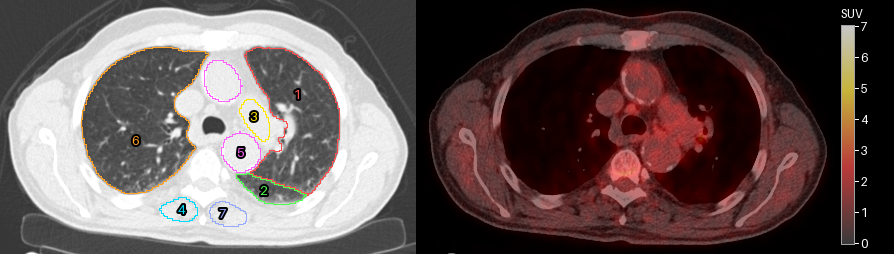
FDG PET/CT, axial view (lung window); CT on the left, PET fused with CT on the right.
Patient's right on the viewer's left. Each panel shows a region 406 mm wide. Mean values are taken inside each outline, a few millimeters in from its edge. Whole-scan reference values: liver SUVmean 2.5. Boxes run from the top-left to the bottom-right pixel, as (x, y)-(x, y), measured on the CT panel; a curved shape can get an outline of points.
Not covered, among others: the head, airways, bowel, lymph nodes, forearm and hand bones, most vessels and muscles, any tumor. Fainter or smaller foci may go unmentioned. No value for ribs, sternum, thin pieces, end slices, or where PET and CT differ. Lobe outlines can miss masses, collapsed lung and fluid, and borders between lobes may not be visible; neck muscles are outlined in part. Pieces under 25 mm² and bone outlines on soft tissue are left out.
The slice passes through the chest.
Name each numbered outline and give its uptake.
1: left upper lobe, SUVmean about 0.5, well below the liver
2: left lower lobe, SUVmean about 0.9, well below the liver
3: pulmonary artery, SUVmean about 2.1, below the liver
4: right deep back muscles, SUVmean about 0.9
5: aorta, SUVmean about 1.6, below the liver
6: right upper lobe, SUVmean about 0.5, well below the liver
7: left deep back muscles, SUVmean about 0.9
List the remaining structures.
Left scapula: outline (369, 153) (375, 153) (377, 157) (369, 167) (359, 173) (351, 196) (320, 225) (317, 225) (316, 223) (322, 217) (333, 211) (350, 193) (355, 183) (357, 169)
Right scapula: outline (42, 128) (48, 129) (52, 133) (55, 139) (56, 169) (59, 177) (68, 190) (70, 196) (87, 211) (88, 213) (87, 216) (81, 214) (79, 207) (72, 200) (59, 182) (54, 172) (53, 166) (54, 151) (52, 147) (49, 144) (42, 141) (39, 136) (39, 131)
Sternum: (198, 31)-(234, 50)
Vertebrae (parts of two levels): (190, 150)-(220, 183) and (181, 185)-(226, 206) and (199, 214)-(205, 223); SUVmean about 2.1
Right ribs: (73, 80)-(89, 127) and (81, 165)-(100, 192) and (113, 194)-(141, 207)
Left ribs: (327, 73)-(346, 116) and (332, 151)-(345, 179) and (222, 172)-(230, 184) and (289, 193)-(322, 215)